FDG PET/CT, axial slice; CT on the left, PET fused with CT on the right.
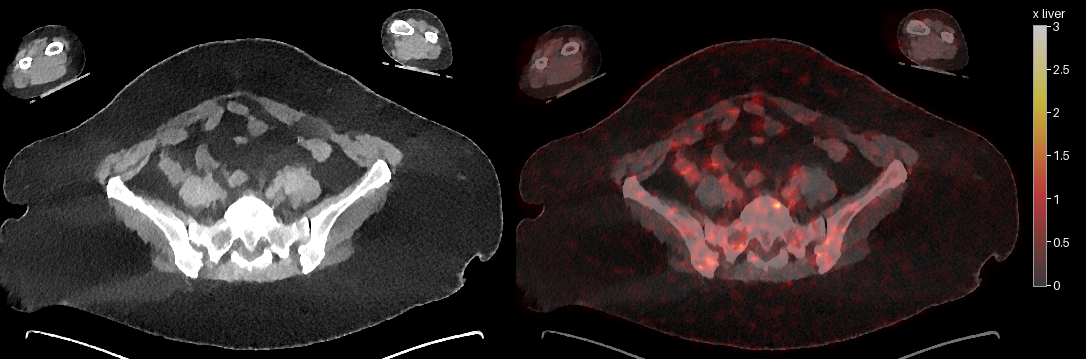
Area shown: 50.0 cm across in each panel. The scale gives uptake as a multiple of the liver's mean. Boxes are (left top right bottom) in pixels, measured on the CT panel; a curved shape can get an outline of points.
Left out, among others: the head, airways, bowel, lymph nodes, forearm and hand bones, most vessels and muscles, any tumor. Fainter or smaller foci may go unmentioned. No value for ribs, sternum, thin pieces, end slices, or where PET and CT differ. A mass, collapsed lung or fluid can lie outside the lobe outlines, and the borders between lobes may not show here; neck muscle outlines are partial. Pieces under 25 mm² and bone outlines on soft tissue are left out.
Pelvis.
Left iliac artery at (275 172 282 182). Right iliac artery: (202 169 211 178). Left iliac vein: (264 185 283 202). Right iliac vein at (215 183 223 198). The left paraspinal muscles are at (257 262 294 279), about 0.2 x liver. The right paraspinal muscles are at (208 260 245 279), about 0.2 x liver. Left gluteus maximus: (328 247 351 261). Right gluteus maximus at (152 256 174 270). The left gluteus medius is at (329 187 385 247), about 0.2 x liver. The right gluteus medius is at outline 114,200 151,220 170,243 170,255 160,252 127,226 112,210, about 0.2 x liver. The left psoas muscle is at (281 170 317 202), about 0.1 x liver. Left iliacus muscle: (312 185 354 212). Right psoas muscle (180 177 217 206): about 0.2 x liver. Right iliacus muscle at (140 194 183 216). Left iliac bone, outline 381,158 389,167 389,181 353,201 337,216 327,232 323,258 311,272 304,274 299,247 312,240 310,221 354,192, about 0.6 x liver. Right iliac bone, outline 110,176 119,176 123,186 135,198 159,215 183,222 188,244 197,253 200,264 194,278 187,277 176,266 169,239 151,218 120,200 107,197 106,184, about 0.6 x liver. The sacrum is at (189 215 309 263) and (232 253 271 271), about 0.6 x liver. The vertebra is at (226 198 271 217), about 0.6 x liver.